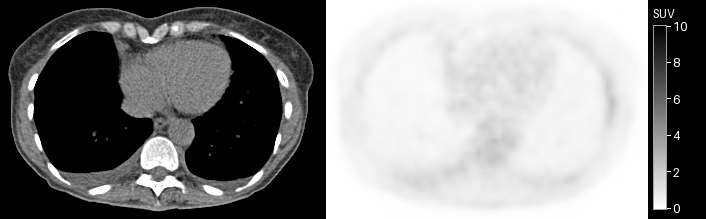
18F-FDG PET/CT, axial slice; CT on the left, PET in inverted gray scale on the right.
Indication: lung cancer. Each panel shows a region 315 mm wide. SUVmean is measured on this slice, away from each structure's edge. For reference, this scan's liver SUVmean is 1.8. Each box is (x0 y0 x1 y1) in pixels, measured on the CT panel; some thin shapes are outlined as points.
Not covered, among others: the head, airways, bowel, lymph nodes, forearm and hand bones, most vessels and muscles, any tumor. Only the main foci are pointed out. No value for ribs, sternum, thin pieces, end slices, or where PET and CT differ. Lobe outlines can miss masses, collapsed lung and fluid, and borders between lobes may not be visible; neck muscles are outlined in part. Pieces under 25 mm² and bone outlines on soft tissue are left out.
Thoracic level.
[{"structure": "left lower lobe", "location": "(186 59 280 184)", "uptake": "SUVmean 0.5, well below the liver"}, {"structure": "right lower lobe", "location": "(33 32 151 171)", "uptake": "SUVmean 0.4, well below the liver"}, {"structure": "left upper lobe", "location": "(221 37 263 84)", "uptake": "SUVmean 0.4, well below the liver"}, {"structure": "myocardium", "location": "outline 204,43 225,46 231,56 231,79 225,95 211,110 189,115 167,99 166,86 178,65", "uptake": "SUVmean 1.1, below the liver"}, {"structure": "right atrium", "location": "(120 65 162 111)", "uptake": "SUVmean 1.2, below the liver"}, {"structure": "left ventricle", "location": "(175 49 225 107)", "uptake": "SUVmean 1.2, below the liver"}, {"structure": "right ventricle", "location": "(135 39 205 88)", "uptake": "SUVmean 1.2, below the liver"}, {"structure": "aorta", "location": "(167 119 194 145)", "uptake": "SUVmean 1.5, below the liver"}, {"structure": "inferior vena cava", "location": "(121 97 152 118)"}, {"structure": "left deep back muscles", "location": "(163 189 208 204)", "uptake": "SUVmean 0.7"}, {"structure": "right deep back muscles", "location": "(112 186 152 204)", "uptake": "SUVmean 0.7"}, {"structure": "sternum", "location": "(142 35 156 42)"}, {"structure": "vertebra", "location": "(141 137 177 170) and (137 177 185 193)", "uptake": "SUVmean 1.8"}, {"structure": "right ribs", "location": "(52 29 75 48) and (29 74 37 90) and (29 105 32 119) and (35 136 42 150) and (49 165 69 184) and (90 185 110 193)"}, {"structure": "left ribs", "location": "(232 32 266 53) and (278 71 288 87) and (286 103 291 118) and (274 134 280 153) and (237 173 260 190) and (204 186 220 193)"}]